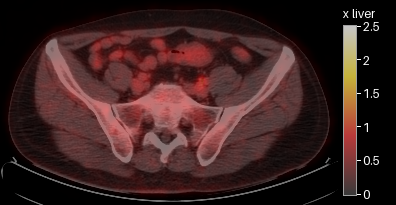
[18F]FDG PET/CT, axial view; PET fused with CT.
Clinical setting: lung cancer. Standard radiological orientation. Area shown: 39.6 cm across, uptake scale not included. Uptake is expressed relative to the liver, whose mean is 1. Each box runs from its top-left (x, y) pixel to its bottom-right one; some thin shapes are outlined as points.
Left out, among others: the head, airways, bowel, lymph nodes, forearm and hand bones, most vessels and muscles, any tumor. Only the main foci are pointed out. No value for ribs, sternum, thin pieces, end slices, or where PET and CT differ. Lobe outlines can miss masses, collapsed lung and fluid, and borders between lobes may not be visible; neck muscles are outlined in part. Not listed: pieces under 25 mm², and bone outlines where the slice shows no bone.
The slice passes through the pelvis.
[{"structure": "right iliac artery", "location": "(138, 73) to (145, 80)"}, {"structure": "left iliac vein", "location": "(185, 83) to (207, 97)"}, {"structure": "right iliac vein", "location": "(131, 80) to (143, 93)"}, {"structure": "left deep back muscles", "location": "(170, 148) to (195, 171)", "uptake": "mean uptake 0.2 times the liver's"}, {"structure": "right deep back muscles", "location": "(134, 146) to (158, 170)", "uptake": "mean uptake 0.3 times the liver's"}, {"structure": "left gluteus maximus", "location": "(211, 136) to (272, 173)", "uptake": "mean uptake 0.2 times the liver's"}, {"structure": "right gluteus maximus", "location": "(52, 132) to (115, 170)", "uptake": "mean uptake 0.2 times the liver's"}, {"structure": "left gluteus medius", "location": "outline (293, 74) (297, 76) (300, 87) (300, 100) (293, 117) (278, 127) (229, 142) (228, 138) (239, 124) (276, 98)", "uptake": "mean uptake 0.2 times the liver's"}, {"structure": "right gluteus medius", "location": "(34, 72) to (105, 142)", "uptake": "mean uptake 0.3 times the liver's"}, {"structure": "right gluteus minimus", "location": "outline (47, 62) (71, 96) (62, 92) (55, 85) (49, 73) (46, 64)"}, {"structure": "left iliopsoas", "location": "(206, 57) to (276, 105)", "uptake": "mean uptake 0.2 times the liver's"}, {"structure": "right iliopsoas", "location": "(67, 59) to (131, 102)", "uptake": "mean uptake 0.3 times the liver's"}, {"structure": "left ilium", "location": "outline (284, 47) (292, 52) (294, 58) (289, 68) (273, 90) (239, 119) (212, 161) (202, 165) (197, 152) (203, 138) (221, 119) (226, 108) (245, 103) (262, 88) (280, 59)", "uptake": "mean uptake 0.4 times the liver's"}, {"structure": "right ilium", "location": "outline (54, 39) (60, 55) (80, 88) (92, 98) (112, 105) (112, 115) (127, 133) (131, 143) (128, 161) (122, 161) (114, 154) (94, 112) (60, 80) (46, 52) (47, 44)", "uptake": "mean uptake 0.5 times the liver's"}, {"structure": "sacrum", "location": "(112, 84) to (221, 161)", "uptake": "mean uptake 0.5 times the liver's"}]